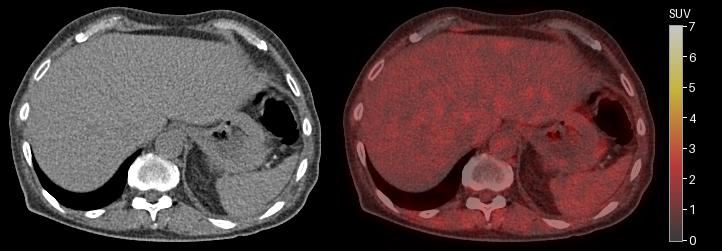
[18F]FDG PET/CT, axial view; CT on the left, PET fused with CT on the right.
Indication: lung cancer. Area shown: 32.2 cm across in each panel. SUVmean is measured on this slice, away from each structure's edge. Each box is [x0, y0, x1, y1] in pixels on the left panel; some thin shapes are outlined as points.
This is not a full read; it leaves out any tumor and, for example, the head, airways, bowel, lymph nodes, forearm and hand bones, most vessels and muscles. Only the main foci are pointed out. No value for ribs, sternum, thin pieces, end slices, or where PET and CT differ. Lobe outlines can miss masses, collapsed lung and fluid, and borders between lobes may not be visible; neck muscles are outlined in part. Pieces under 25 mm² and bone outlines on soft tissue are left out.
Level of the lung bases and upper abdomen.
Anatomy and uptake:
- Liver: [27, 33, 256, 192]; SUVmean about 1.4
- Right lower lobe: outline 137,153 126,170 119,195 96,209 64,206 41,184 34,166 34,162 52,185 66,193 91,194 105,187 124,162; SUVmean about 0.6
- Spleen: [217, 156, 296, 215]; SUVmean about 1.6
- Stomach: [213, 111, 267, 172]; SUVmean about 1.2
- Aorta: [155, 131, 182, 158]; SUVmean about 1.5
- Inferior vena cava: [131, 131, 142, 142]
- Left deep back muscles: [158, 208, 210, 232]; SUVmean about 1.5
- Right deep back muscles: [103, 207, 148, 227]; SUVmean about 1.6
- Vertebrae (parts of two levels): outline 131,167 133,167 131,172 134,173 137,181 143,185 147,183 166,185 174,177 176,184 163,190 156,187 140,189 133,184 129,184 and [160, 196, 170, 201] and [134, 197, 143, 204] and [134, 202, 170, 219]
- Right ribs: [35, 59, 50, 79] and [20, 103, 28, 119] and [23, 142, 30, 164] and [43, 190, 62, 210] and [86, 210, 102, 216]
- Left ribs: [286, 74, 299, 95] and [303, 119, 310, 133] and [297, 159, 307, 179] and [261, 202, 283, 218] and [211, 219, 235, 227]